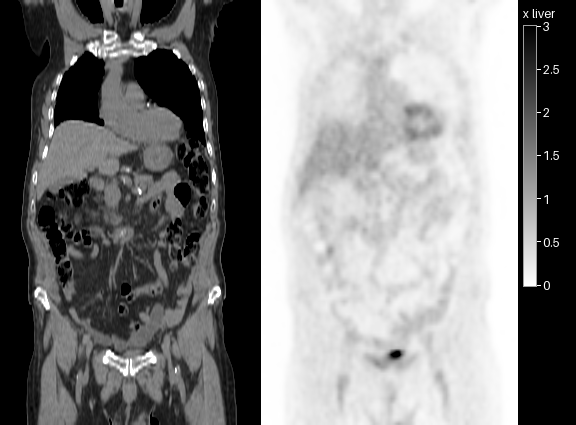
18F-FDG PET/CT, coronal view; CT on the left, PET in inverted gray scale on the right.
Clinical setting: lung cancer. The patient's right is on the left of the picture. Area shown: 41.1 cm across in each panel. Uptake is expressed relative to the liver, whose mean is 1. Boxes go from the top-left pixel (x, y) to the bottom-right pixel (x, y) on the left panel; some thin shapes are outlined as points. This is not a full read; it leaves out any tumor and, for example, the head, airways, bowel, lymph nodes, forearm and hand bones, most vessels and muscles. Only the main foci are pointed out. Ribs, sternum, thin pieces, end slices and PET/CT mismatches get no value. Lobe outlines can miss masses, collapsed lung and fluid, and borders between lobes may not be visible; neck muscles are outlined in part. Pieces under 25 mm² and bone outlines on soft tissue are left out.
The plane lies in the middle of the trunk.
[{"structure": "urinary bladder", "location": "(124, 350) to (141, 355)"}, {"structure": "gallbladder", "location": "(49, 178) to (73, 193)"}, {"structure": "liver", "location": "(37, 122) to (137, 199)", "uptake": "here 1.0 times the whole liver's mean"}, {"structure": "right middle lobe", "location": "(55, 97) to (103, 124)", "uptake": "mean uptake 0.4 times the liver's"}, {"structure": "left upper lobe", "location": "(135, 50) to (204, 140)", "uptake": "mean uptake 0.2 times the liver's"}, {"structure": "right upper lobe", "location": "(57, 53) to (103, 99)", "uptake": "mean uptake 0.4 times the liver's"}, {"structure": "pancreas", "location": "(104, 181) to (118, 208) and (135, 175) to (152, 190) and (104, 212) to (107, 221)", "uptake": "mean uptake 0.6 times the liver's"}, {"structure": "stomach", "location": "(143, 147) to (172, 171)", "uptake": "mean uptake 0.6 times the liver's"}, {"structure": "myocardium", "location": "outline (149, 106) (166, 106) (171, 112) (175, 112) (181, 122) (181, 133) (177, 140) (168, 140) (167, 143) (149, 143) (148, 140) (142, 140) (134, 125) (137, 125) (138, 128) (143, 128) (151, 137) (170, 137) (176, 130) (176, 122) (170, 115) (167, 115) (166, 111) (151, 111) (150, 115) (145, 115) (144, 118) (139, 115) (141, 109) (148, 109)"}, {"structure": "right atrium", "location": "(99, 103) to (127, 136)", "uptake": "mean uptake 0.8 times the liver's"}, {"structure": "left ventricle", "location": "(134, 112) to (175, 136)", "uptake": "mean uptake 1.0 times the liver's"}, {"structure": "right ventricle", "location": "(127, 128) to (141, 140)"}, {"structure": "aorta", "location": "(102, 62) to (128, 118)", "uptake": "mean uptake 0.8 times the liver's"}, {"structure": "left external iliac or femoral artery", "location": "(164, 334) to (170, 346)"}, {"structure": "left femoral artery", "location": "(175, 366) to (179, 374)"}, {"structure": "right external iliac or femoral artery", "location": "(83, 334) to (88, 346)"}, {"structure": "right femoral artery", "location": "(78, 372) to (80, 380)"}, {"structure": "left external iliac or femoral vein", "location": "(162, 341) to (173, 374)"}, {"structure": "right external iliac or femoral vein", "location": "(86, 341) to (92, 358)"}, {"structure": "portal and splenic vein", "location": "(88, 166) to (93, 171)"}, {"structure": "pulmonary artery", "location": "(124, 84) to (143, 105)", "uptake": "mean uptake 0.7 times the liver's"}, {"structure": "left iliopsoas", "location": "(177, 300) to (205, 371)", "uptake": "mean uptake 0.3 times the liver's"}, {"structure": "right iliopsoas", "location": "(51, 309) to (77, 371)", "uptake": "mean uptake 0.4 times the liver's"}, {"structure": "left pubic bone", "location": "(130, 353) to (155, 374)", "uptake": "mean uptake 0.9 times the liver's"}, {"structure": "left ilium", "location": "(208, 287) to (219, 302)"}, {"structure": "right pubic bone", "location": "(103, 350) to (127, 374)", "uptake": "mean uptake 1.1 times the liver's"}, {"structure": "right ilium", "location": "(34, 287) to (49, 308)", "uptake": "mean uptake 0.5 times the liver's"}, {"structure": "left clavicle", "location": "(135, 34) to (143, 43)"}, {"structure": "right clavicle", "location": "(103, 31) to (115, 43)", "uptake": "mean uptake 0.6 times the liver's"}, {"structure": "sternum", "location": "(106, 41) to (143, 55)"}, {"structure": "right ribs", "location": "(89, 44) to (91, 49) and (71, 56) to (76, 65) and (57, 75) to (61, 83) and (52, 91) to (55, 99) and (49, 109) to (52, 118) and (50, 125) to (52, 136) and (42, 147) to (46, 158) and (33, 172) to (36, 183) and (31, 200) to (34, 211)"}, {"structure": "left ribs", "location": "(174, 50) to (178, 58) and (189, 66) to (194, 74) and (198, 81) to (203, 90) and (201, 100) to (205, 108) and (203, 119) to (207, 130) and (207, 144) to (211, 155) and (212, 169) to (215, 183) and (211, 200) to (214, 208)"}]